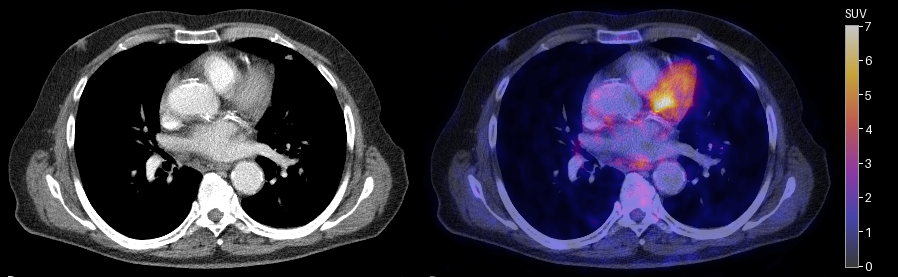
PET/CT with FDG, axial slice; left: CT; right: fused PET/CT.
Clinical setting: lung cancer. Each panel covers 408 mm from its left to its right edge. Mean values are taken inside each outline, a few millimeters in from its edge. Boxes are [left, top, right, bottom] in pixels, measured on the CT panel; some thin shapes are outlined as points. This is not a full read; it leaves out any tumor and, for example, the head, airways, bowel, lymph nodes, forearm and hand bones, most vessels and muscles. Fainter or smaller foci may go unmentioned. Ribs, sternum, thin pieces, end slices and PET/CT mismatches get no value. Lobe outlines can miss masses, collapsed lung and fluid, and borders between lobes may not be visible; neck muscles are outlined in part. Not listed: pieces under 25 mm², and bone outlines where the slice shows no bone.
Thoracic level.
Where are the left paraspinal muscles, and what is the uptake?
At [224, 228, 258, 248]; mean SUV 1.0.
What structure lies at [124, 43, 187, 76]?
Upper lobe of the right lung.
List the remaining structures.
Right ventricle: [194, 52, 240, 91]; mean SUV 1.3
Left atrium: [187, 115, 238, 157]; mean SUV 1.6
Aorta: [168, 83, 216, 116] and [231, 161, 263, 194]; mean SUV 1.5
Heart muscle: [224, 64, 275, 117]; mean SUV 4.7
Right paraspinal muscles: [179, 229, 212, 250]; mean SUV 1.0
Middle lobe of the right lung: [74, 52, 167, 159] and [179, 44, 206, 65]; mean SUV 0.5
Upper lobe of the left lung: [231, 38, 340, 140]; mean SUV 0.7
Sternum: [174, 30, 218, 43]
Lower lobe of the left lung: [242, 111, 346, 227]; mean SUV 0.7
Vertebrae (parts of two levels): [197, 174, 233, 223] and [201, 221, 232, 234] and [236, 223, 247, 231]
Lower lobe of the right lung: [76, 146, 201, 239]; mean SUV 0.6
Left scapula: outline 368,178 372,180 372,189 369,194 348,215 334,225 323,229 322,226 326,221 334,221 354,207
Right atrium: [157, 80, 172, 119]
Left ribs: [271, 35, 293, 48] and [319, 66, 337, 88] and [344, 106, 353, 150] and outline 345,180 343,194 335,208 303,236 265,236 251,230 232,211 237,200 242,210 262,226 276,231 293,231 320,217
Right ribs: [119, 44, 124, 50] and [74, 77, 86, 100] and [67, 117, 73, 148] and outline 76,181 95,213 113,231 131,240 153,240 170,234 185,220 194,202 199,214 183,235 173,241 156,247 125,247 108,236 85,210 77,194
Right scapula: outline 48,176 58,184 67,208 79,218 90,221 94,226 93,228 76,219 53,195 47,182